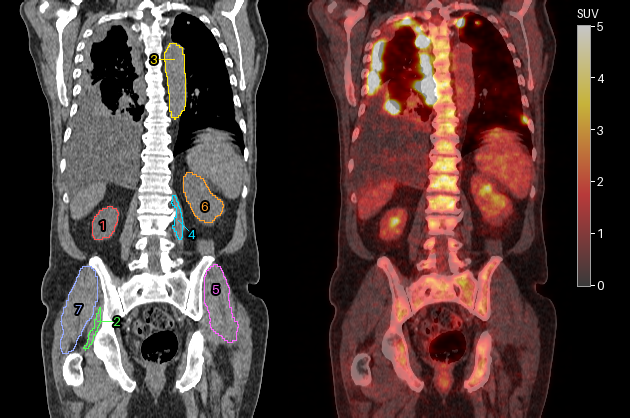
FDG PET/CT, coronal view; CT on the left, PET fused with CT on the right.
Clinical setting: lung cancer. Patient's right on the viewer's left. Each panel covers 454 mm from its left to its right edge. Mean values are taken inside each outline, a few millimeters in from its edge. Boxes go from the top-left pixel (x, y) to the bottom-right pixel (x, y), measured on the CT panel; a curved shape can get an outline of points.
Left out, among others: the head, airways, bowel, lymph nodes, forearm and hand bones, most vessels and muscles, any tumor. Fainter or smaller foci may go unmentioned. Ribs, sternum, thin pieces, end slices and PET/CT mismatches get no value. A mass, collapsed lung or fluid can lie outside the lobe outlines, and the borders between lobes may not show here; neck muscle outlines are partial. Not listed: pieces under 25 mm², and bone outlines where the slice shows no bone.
The plane lies in the back part of the trunk.
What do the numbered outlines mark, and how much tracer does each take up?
1: right kidney, SUVmean 2.2
2: right gluteus minimus
3: aorta, SUVmean 1.5
4: left psoas, SUVmean 0.6
5: left gluteus medius, SUVmean 0.5
6: left kidney, SUVmean 2.2
7: right gluteus medius, SUVmean 0.5
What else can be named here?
Liver: (70, 182) to (105, 218); SUVmean 1.6
Left lower lobe: (174, 52) to (243, 153); SUVmean 0.6
Left upper lobe: (171, 15) to (223, 65); SUVmean 0.5
Spleen: (186, 139) to (242, 198); SUVmean 1.9
Left deep back muscles: (153, 0) to (167, 5)
Right deep back muscles: (122, 0) to (140, 6)
Left gluteus maximus: (221, 311) to (249, 417); SUVmean 0.5
Right gluteus maximus: (70, 405) to (78, 417) and (56, 324) to (62, 338)
Right psoas: (121, 195) to (136, 254); SUVmean 0.6
Left hip bone: (176, 332) to (203, 391); SUVmean 2.0
Left ilium: (183, 255) to (213, 320); SUVmean 2.1
Right ilium, acetabulum and ischium: outline (91, 257) (98, 257) (111, 277) (121, 310) (124, 313) (112, 324) (112, 331) (118, 345) (121, 368) (126, 376) (134, 382) (134, 387) (131, 391) (122, 389) (116, 380) (108, 376) (103, 360) (94, 351) (94, 341) (103, 323) (105, 298) (98, 272) (89, 263); SUVmean 1.6
Sacrum: (118, 270) to (189, 312); SUVmean 2.2
Right clavicle: (70, 0) to (80, 5)
Right femur: (63, 352) to (82, 385); SUVmean 0.5
Right humerus: (40, 2) to (48, 12)
Left scapula: outline (236, 0) (243, 0) (241, 5) (239, 7) (234, 17) (234, 25) (235, 26) (236, 33) (238, 37) (238, 40) (239, 41) (239, 48) (240, 49) (240, 63) (241, 64) (241, 68) (242, 69) (242, 74) (243, 75) (243, 81) (244, 82) (244, 87) (243, 89) (240, 89) (240, 84) (239, 83) (240, 81) (240, 77) (241, 76) (241, 73) (240, 72) (240, 56) (239, 55) (239, 51) (238, 50) (238, 43) (236, 40) (236, 36) (235, 35) (235, 32) (233, 29) (233, 24) (232, 22) (230, 20) (229, 20) (229, 19) (227, 18) (226, 16) (223, 16) (222, 14) (223, 11) (229, 11) (230, 9) (232, 9) (235, 5) (235, 2); SUVmean 1.2
Right scapula: outline (72, 4) (75, 6) (75, 16) (65, 24) (61, 32) (62, 80) (67, 99) (67, 104) (64, 106) (60, 102) (57, 91) (56, 66) (59, 53) (59, 36) (55, 23) (55, 13) (57, 9) (69, 9) and (40, 0) to (49, 3); SUVmean 1.5
Vertebrae (parts of 17 levels): (140, 0) to (152, 8) and (151, 2) to (168, 16) and (126, 11) to (142, 18) and (141, 17) to (161, 38) and (143, 37) to (161, 51) and (145, 51) to (161, 65) and (145, 64) to (161, 76) and (145, 77) to (163, 91) and (145, 92) to (165, 108) and (145, 107) to (170, 121) and (143, 124) to (170, 138) and (141, 139) to (171, 156) and (141, 156) to (171, 173) and (139, 174) to (170, 192) and (137, 195) to (171, 213) and (138, 214) to (173, 233) and (135, 238) to (145, 248) and (160, 238) to (173, 250) and (160, 251) to (182, 267) and (129, 253) to (146, 269); SUVmean 2.9 outside the focus
Right ribs: (99, 13) to (126, 23) and (132, 22) to (139, 31) and (83, 30) to (91, 36) and (77, 43) to (83, 50) and (75, 54) to (81, 63) and (73, 69) to (79, 78) and (73, 84) to (79, 95) and (70, 105) to (76, 115) and (65, 127) to (70, 141) and (61, 159) to (65, 171) and (63, 193) to (67, 201)
Left ribs: (172, 4) to (187, 8) and (199, 15) to (208, 23) and (160, 19) to (167, 25) and (211, 28) to (218, 36) and (218, 43) to (226, 51) and (225, 58) to (232, 66) and (230, 75) to (235, 85) and (233, 96) to (239, 106) and (239, 120) to (245, 132) and (244, 148) to (246, 158) and (242, 186) to (246, 196)
Increased uptake in or close to the left kidney lies at (197, 186) to (200, 190); peak SUV 4.7 in this picture. On PET there is increased uptake at (104, 219) to (109, 224), in or next to the right kidney (peak SUV 4.8 in this picture).
An area of increased uptake lies in the chest, right of the midline, next to a right rib, covering (105, 17) to (151, 106); peak above SUV 5, the top of the scale. A focus of increased uptake lies in the chest, right of the midline, at (95, 94) to (112, 115); peak above SUV 5, the top of the scale. Increased uptake in the chest, right of the midline covers (78, 39) to (98, 95) (peak above SUV 5, the top of the scale). There is a focus of increased uptake in the chest, left of the midline, next to the left upper lobe and a left rib (peak above SUV 5, the top of the scale), at (166, 17) to (176, 27). There is a focus of increased uptake in the spine (peak SUV 4.5 in this picture), at (152, 82) to (158, 87). There is a focus of increased uptake in the left lung field, in or next to the left lower lobe (peak SUV 4.5 in this picture), at (232, 114) to (239, 123).